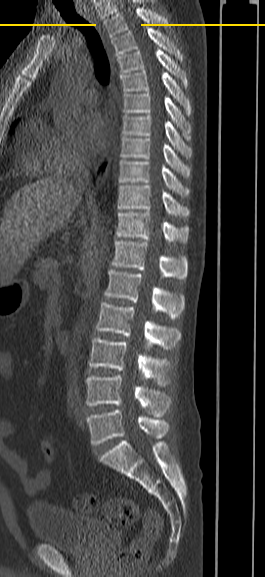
Sagittal CT along the spine; the yellow line, broken over the vertebra, marks the level of the next picture.
Level: T2.
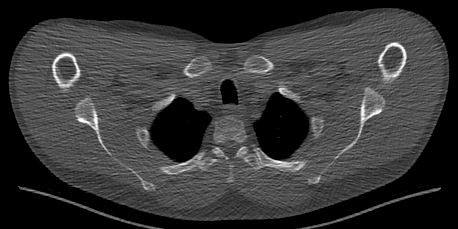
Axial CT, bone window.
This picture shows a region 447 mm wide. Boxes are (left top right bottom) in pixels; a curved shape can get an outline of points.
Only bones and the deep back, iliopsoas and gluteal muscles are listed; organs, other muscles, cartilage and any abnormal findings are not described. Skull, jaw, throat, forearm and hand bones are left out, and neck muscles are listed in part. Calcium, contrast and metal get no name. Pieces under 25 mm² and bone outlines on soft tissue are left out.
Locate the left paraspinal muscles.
At (235 162 264 189).
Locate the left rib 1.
At (278 85 299 100).
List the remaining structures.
Left scapula: outline 366,87 375,89 383,97 383,109 365,122 356,142 323,172 320,179 310,182 310,178 318,175 356,137 359,107
Part of T3: (237 147 261 169) and (200 158 216 169) and (212 147 224 155)
Left rib 3: outline 254,148 271,159 305,163 299,169 282,171 276,167 263,165
Right rib 1: (152 95 174 109)
T2: (214 116 247 143)
Right paraspinal muscles: (198 162 227 189)
Left humerus: (376 41 406 93)
Right rib 3: outline 202,152 204,153 197,166 190,169 177,174 168,174 162,169 162,167 188,161
Right humerus: (52 52 80 93)
Right scapula: outline 87,97 91,98 97,112 100,135 106,148 116,159 131,168 144,180 152,183 154,188 144,188 130,170 121,165 102,147 95,131 76,119 75,107 79,101
Left rib 2: (311 118 322 138)
Left clavicle: (244 55 273 74)
Right clavicle: (183 57 210 77)
Right rib 2: (137 128 148 147)